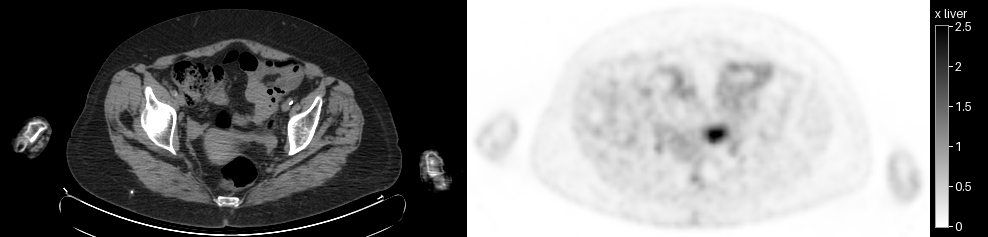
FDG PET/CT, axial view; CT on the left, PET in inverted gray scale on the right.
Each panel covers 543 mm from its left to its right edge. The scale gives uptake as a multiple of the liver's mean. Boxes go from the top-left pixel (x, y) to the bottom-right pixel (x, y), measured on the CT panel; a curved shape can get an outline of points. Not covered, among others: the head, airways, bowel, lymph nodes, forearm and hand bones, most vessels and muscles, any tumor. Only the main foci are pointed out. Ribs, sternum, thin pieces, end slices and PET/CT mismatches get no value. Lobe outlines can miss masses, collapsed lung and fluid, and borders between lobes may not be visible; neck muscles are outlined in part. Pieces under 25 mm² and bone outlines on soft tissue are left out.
Pelvis.
Left external iliac artery: (288, 98) to (292, 104). Right external iliac or femoral artery: (172, 91) to (176, 96). Left external iliac vein at (281, 101) to (289, 110). Right external iliac or femoral vein at (176, 95) to (184, 105). Left gluteus maximus outline (342, 147) (351, 149) (348, 159) (325, 180) (277, 200) (262, 203) (250, 201) (253, 192) (266, 182): mean uptake 0.3 times the liver's. The right gluteus maximus is at outline (115, 137) (195, 181) (206, 193) (207, 199) (202, 202) (181, 199) (148, 187) (116, 152) (113, 145), mean uptake 0.3 times the liver's. Left gluteus medius, (315, 95) to (360, 150), mean uptake 0.3 times the liver's. The right gluteus medius is at (105, 82) to (128, 135), mean uptake 0.4 times the liver's. Left gluteus minimus outline (331, 95) (338, 97) (336, 117) (319, 142) (311, 148) (309, 146) (325, 116) (327, 101): mean uptake 0.2 times the liver's. Right gluteus minimus: (127, 82) to (148, 141). Left iliopsoas: outline (322, 81) (326, 82) (324, 91) (306, 109) (291, 114) (292, 106). Right iliopsoas, (145, 74) to (175, 106), mean uptake 0.4 times the liver's. Left ilium, (288, 97) to (322, 154), mean uptake 0.4 times the liver's. Right ilium and acetabulum, (141, 87) to (175, 153), mean uptake 0.5 times the liver's. The coccyx or lowest sacrum is at (215, 197) to (239, 206).
There is increased uptake at (242, 130) to (255, 140) (peak above 2.5 times the liver's mean, the top of the scale).